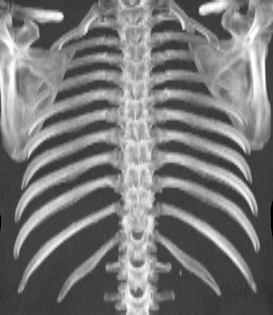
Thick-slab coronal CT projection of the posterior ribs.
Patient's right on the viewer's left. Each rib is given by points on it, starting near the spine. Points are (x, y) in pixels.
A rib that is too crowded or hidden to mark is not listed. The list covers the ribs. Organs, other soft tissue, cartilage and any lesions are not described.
Right 1st rib: (102, 10) (84, 21)
Left 1st rib: (161, 4) (183, 25)
Right 2nd rib: (104, 22) (65, 38)
Left 2nd rib: (162, 17) (206, 32)
Right 3rd rib: (107, 40) (86, 43) (66, 48)
Left 3rd rib: (165, 36) (186, 36) (206, 42)
Right 4th rib: (108, 57) (87, 59) (67, 68)
Left 4th rib: (166, 55) (187, 55)
Right 5th rib: (107, 75) (86, 78) (65, 84)
Left 5th rib: (166, 75) (187, 75)
Right 6th rib: (107, 94) (86, 98) (65, 105)
Left 6th rib: (165, 94) (186, 95) (207, 100)
Right 7th rib: (107, 114) (86, 118) (65, 126)
Left 7th rib: (165, 114) (186, 117) (207, 124)
Right 8th rib: (107, 137) (86, 140) (66, 149)
Left 8th rib: (165, 136) (186, 138) (207, 147)
Right 9th rib: (108, 157) (87, 163) (66, 174)
Left 9th rib: (166, 157) (187, 161) (208, 171)
Right 10th rib: (108, 180) (87, 187) (67, 198)
Left 10th rib: (166, 180) (187, 186) (208, 196)
Right 11th rib: (109, 210) (88, 219) (67, 232)
Left 11th rib: (167, 208) (188, 217) (208, 230)
Right 12th rib: (108, 245) (87, 266) (67, 285)
Left 12th rib: (167, 243) (187, 261) (208, 277)